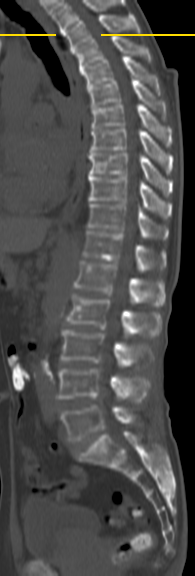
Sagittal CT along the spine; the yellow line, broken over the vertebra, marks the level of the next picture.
The slice is at T3.
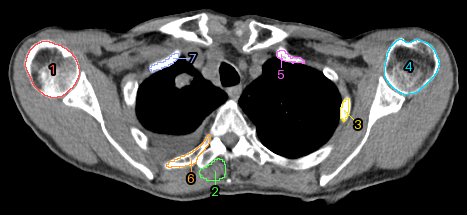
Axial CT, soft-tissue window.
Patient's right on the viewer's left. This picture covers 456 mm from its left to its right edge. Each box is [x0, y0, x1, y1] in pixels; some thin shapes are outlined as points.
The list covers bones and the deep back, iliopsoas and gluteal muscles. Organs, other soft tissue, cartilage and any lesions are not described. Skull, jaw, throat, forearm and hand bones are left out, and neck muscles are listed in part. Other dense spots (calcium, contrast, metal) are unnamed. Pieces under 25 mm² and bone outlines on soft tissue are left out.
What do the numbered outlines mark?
1: right humerus
2: right paraspinal muscles
3: left rib 3
4: left humerus
5: left rib 1
6: right rib 4
7: right rib 1
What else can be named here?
T3: [210, 103, 249, 134]
Part of T4: [232, 138, 263, 163] and [198, 138, 225, 166]
Left rib 2: [323, 68, 338, 81]
Left rib 4: outline 249,130 253,131 256,140 269,151 290,160 286,161 285,164 267,160 249,140 and [291, 147, 330, 169]
Right rib 2: [125, 84, 138, 104]
Right rib 3: [132, 128, 147, 149]
Left clavicle: [244, 22, 288, 50]
Right clavicle: [159, 14, 211, 44]
Left scapula: outline 380,77 403,95 400,107 377,119 359,151 324,185 320,185 322,173 327,175 335,171 362,141
Right scapula: outline 81,71 94,91 106,131 134,161 149,169 150,178 112,144 94,117 63,101
Left paraspinal muscles: [234, 158, 265, 180]